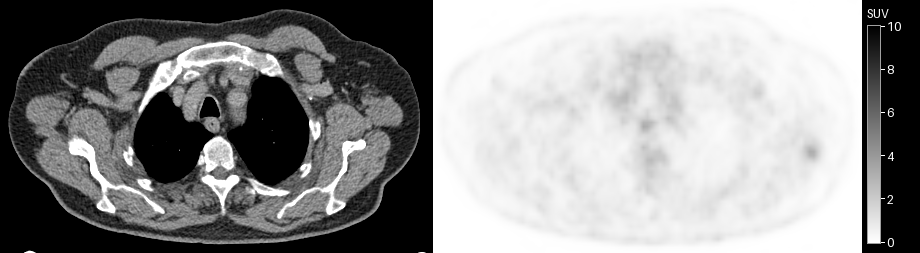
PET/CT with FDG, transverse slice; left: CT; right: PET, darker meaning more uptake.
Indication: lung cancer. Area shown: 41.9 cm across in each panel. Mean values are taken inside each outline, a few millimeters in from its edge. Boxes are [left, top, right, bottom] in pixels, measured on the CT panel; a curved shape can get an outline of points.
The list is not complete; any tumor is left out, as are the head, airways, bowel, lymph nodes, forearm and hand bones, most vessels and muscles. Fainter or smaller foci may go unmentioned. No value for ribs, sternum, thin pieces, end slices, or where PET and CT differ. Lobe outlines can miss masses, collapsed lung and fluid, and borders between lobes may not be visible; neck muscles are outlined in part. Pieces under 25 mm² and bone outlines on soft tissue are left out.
Chest.
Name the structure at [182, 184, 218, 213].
Right deep back muscles, SUVmean about 0.7.
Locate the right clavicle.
At [184, 70, 197, 78].
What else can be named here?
Sternum: [183, 42, 248, 67]
Left deep back muscles: [228, 186, 254, 210]; SUVmean about 0.8
Left scapula: outline 358,140 365,145 348,155 346,170 333,192 334,197 344,204 340,209 327,213 329,196 317,190 307,192 293,205 286,206 308,189 326,187 342,167 343,143; SUVmean about 1.0
Left ribs: [262, 55, 284, 77] and [309, 120, 319, 139] and [300, 164, 310, 177] and [251, 181, 287, 194]
Right scapula: outline 74,137 83,139 93,148 97,168 111,184 123,184 138,190 161,211 155,210 140,194 123,188 107,190 106,196 115,209 113,212 100,209 97,205 103,195 100,193 102,187 91,174 88,160 68,149 68,143; SUVmean about 1.0
Left upper lobe: [228, 77, 307, 183]; SUVmean about 0.5
Vertebrae (parts of two levels): [203, 138, 219, 150] and [205, 138, 233, 171] and [202, 175, 238, 203]; SUVmean about 1.9
Right ribs: outline 165,63 170,63 176,74 167,86 148,100 140,113 138,111 157,69 and [125, 147, 133, 165] and [199, 156, 203, 164] and [138, 180, 153, 190]
Right upper lobe: [135, 94, 211, 182]; SUVmean about 0.6